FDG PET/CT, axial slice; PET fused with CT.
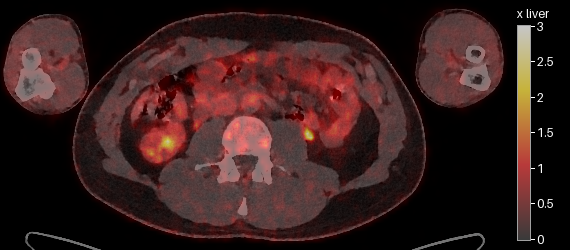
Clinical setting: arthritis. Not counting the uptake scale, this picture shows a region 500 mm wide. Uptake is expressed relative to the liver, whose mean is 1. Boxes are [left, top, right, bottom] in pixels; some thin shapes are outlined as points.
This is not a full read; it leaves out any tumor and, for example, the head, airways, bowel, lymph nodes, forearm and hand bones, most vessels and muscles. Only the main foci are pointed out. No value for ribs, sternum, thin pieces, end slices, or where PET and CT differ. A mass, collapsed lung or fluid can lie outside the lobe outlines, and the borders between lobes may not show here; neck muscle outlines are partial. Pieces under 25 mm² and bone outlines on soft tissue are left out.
Abdomen.
[{"structure": "right kidney", "location": "[143, 129, 183, 160]", "uptake": "mean uptake 1.4 times the liver's"}, {"structure": "liver", "location": "[133, 95, 145, 117]"}, {"structure": "aorta", "location": "[239, 96, 260, 112]", "uptake": "mean uptake 0.9 times the liver's"}, {"structure": "inferior vena cava", "location": "[215, 98, 237, 115]", "uptake": "mean uptake 0.8 times the liver's"}, {"structure": "left deep back muscles", "location": "[252, 176, 320, 226]", "uptake": "mean uptake 0.2 times the liver's"}, {"structure": "right deep back muscles", "location": "[163, 173, 237, 223]", "uptake": "mean uptake 0.2 times the liver's"}, {"structure": "left psoas", "location": "[271, 122, 305, 164]", "uptake": "mean uptake 0.2 times the liver's"}, {"structure": "right psoas", "location": "[189, 120, 222, 159]", "uptake": "mean uptake 0.2 times the liver's"}, {"structure": "vertebrae (parts of two levels)", "location": "outline 236,118 254,118 263,122 271,139 269,158 291,174 273,169 269,183 261,170 255,168 259,158 255,154 233,155 237,168 230,169 223,181 218,181 219,170 215,166 195,169 196,164 221,160 224,155 222,136 and [229, 170, 237, 180] and [253, 170, 261, 180] and [239, 202, 246, 214]", "uptake": "mean uptake 0.7 times the liver's"}]
On PET there is increased uptake at [164, 139, 170, 145], in or next to the right kidney (peak uptake 2.7 times the liver's mean).
There is also increased uptake at [305, 130, 312, 138] (peak uptake 2.7 times the liver's mean), outside the named organs.